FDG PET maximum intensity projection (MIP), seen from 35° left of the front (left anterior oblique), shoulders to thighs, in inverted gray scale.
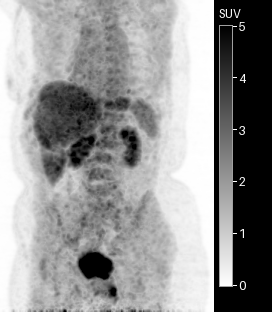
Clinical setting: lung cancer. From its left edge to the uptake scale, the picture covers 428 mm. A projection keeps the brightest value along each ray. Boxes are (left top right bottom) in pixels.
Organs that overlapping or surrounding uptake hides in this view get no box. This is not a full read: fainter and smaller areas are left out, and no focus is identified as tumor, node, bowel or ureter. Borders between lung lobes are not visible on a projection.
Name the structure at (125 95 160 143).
Spleen, around SUV 2.4 as projected.
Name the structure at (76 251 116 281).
Bladder, peak above the display maximum of SUV 5.
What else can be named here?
Right kidney: (58 133 97 173); peak above the display maximum of SUV 5
Left kidney: (114 122 143 170); peak above the display maximum of SUV 5
Liver: (33 81 111 153); around SUV 3.7 as projected
Further increased uptake at (109 287 117 296) (peak above the display maximum of SUV 5) lies outside the named organs, though on this projection it may overlap them.